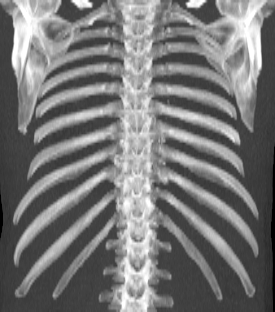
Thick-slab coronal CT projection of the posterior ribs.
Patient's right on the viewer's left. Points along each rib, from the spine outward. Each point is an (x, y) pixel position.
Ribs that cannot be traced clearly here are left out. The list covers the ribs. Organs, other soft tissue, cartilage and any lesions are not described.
Right rib 1: (110, 8) (89, 23)
Right rib 2: (109, 18)
Right rib 3: (109, 32) (88, 34)
Right rib 4: (109, 50) (88, 51) (67, 58)
Right rib 5: (108, 68) (87, 70) (66, 75)
Right rib 6: (107, 88) (86, 91) (65, 96)
Right rib 7: (106, 110) (86, 115) (65, 121)
Right rib 8: (107, 133) (86, 140) (66, 147)
Right rib 9: (107, 152) (86, 163) (65, 173)
Right rib 10: (107, 173) (85, 188) (65, 202)
Right rib 11: (107, 199) (87, 218) (66, 238)
Right rib 12: (108, 226) (87, 251) (64, 280)
Left rib 1: (169, 9) (189, 14)
Left rib 2: (168, 19)
Left rib 3: (167, 32) (188, 31)
Left rib 4: (167, 48) (188, 46)
Left rib 5: (166, 68) (187, 70) (208, 74)
Left rib 6: (165, 89) (186, 92) (206, 98)
Left rib 7: (165, 109) (186, 115) (207, 122)
Left rib 8: (165, 130) (186, 137) (207, 146)
Left rib 9: (166, 152) (186, 161) (207, 170)
Left rib 10: (165, 175) (185, 185) (207, 198)
Left rib 11: (165, 195) (187, 212) (208, 231)
Left rib 12: (166, 221) (187, 245) (207, 270)